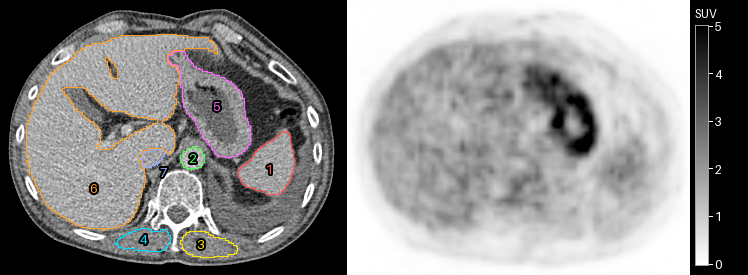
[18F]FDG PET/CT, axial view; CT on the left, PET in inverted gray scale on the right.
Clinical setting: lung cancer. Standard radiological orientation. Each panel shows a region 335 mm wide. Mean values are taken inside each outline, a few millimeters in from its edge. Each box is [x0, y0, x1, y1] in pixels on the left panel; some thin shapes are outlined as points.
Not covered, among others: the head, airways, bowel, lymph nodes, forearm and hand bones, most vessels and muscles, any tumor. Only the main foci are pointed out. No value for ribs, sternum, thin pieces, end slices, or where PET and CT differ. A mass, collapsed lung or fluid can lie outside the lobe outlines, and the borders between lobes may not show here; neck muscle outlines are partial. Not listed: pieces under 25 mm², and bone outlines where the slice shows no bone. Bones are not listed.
Abdomen.
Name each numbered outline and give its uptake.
1: spleen, SUVmean 2.0, similar to the liver
2: aorta, SUVmean 1.9, similar to the liver
3: left deep back muscles, SUVmean 0.5
4: right deep back muscles, SUVmean 0.5
5: stomach, SUVmean 3.8; in or next to it: peak above SUV 5, the top of the scale
6: liver, SUVmean 1.9
7: inferior vena cava, SUVmean 1.7, similar to the liver
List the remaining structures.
Gallbladder: [63, 88, 99, 119]; SUVmean 1.6, below the liver
Portal and splenic vein: [98, 137, 116, 148] and [122, 123, 133, 134]